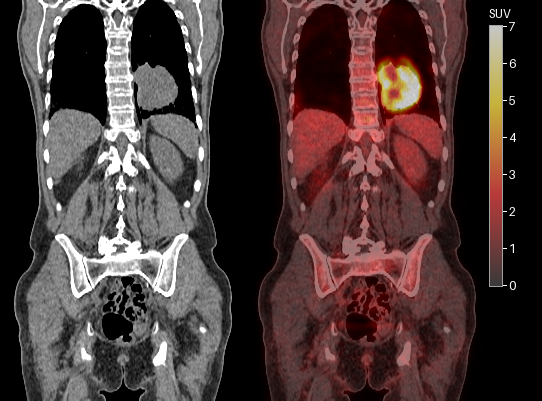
[18F]FDG PET/CT, coronal view; CT on the left, PET fused with CT on the right.
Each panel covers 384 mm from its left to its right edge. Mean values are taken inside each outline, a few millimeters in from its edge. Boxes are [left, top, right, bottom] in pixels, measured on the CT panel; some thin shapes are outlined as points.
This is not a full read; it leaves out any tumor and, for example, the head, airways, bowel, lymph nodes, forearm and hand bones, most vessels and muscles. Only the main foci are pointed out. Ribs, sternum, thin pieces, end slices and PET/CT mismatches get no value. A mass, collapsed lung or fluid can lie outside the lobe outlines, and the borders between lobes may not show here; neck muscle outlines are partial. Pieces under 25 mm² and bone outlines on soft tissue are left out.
The plane lies in the back part of the trunk.
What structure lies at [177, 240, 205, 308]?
Left gluteus medius, SUVmean 0.7.
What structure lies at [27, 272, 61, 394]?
Right gluteus maximus, SUVmean 0.6.
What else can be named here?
Sacrum: [83, 251, 161, 286]; SUVmean 1.5
Left ilium: [155, 232, 186, 295]; SUVmean 1.7
Left upper lobe: [131, 0, 188, 72]; SUVmean 0.6, well below the liver
Left femur: [200, 328, 205, 333]
Right upper lobe: outline 78,6 92,6 98,12 92,18 83,21 55,48 60,22 67,16 69,11; SUVmean 0.7, well below the liver
Right hip bone: [87, 324, 92, 334]
Left scapula: outline 191,0 200,0 198,4 198,8 201,15 202,36 201,44 199,47 199,57 201,60 201,68 199,72 197,72 196,67 198,65 197,54 201,40 200,21 195,2
Left deep back muscles: [126, 174, 157, 241]; SUVmean 0.8
Left kidney: [150, 135, 182, 181]; SUVmean 2.0, similar to the liver
Spleen: [151, 116, 197, 156]; SUVmean 2.1, similar to the liver
Liver: [48, 111, 100, 177]; SUVmean 2.0
Left ischium: [153, 341, 166, 364]; SUVmean 1.3
Right gluteus medius: [42, 240, 68, 301]; SUVmean 0.6
Left hip bone: [153, 322, 157, 333]
Left ribs: [136, 0, 144, 6] and [164, 0, 174, 3] and [175, 11, 182, 18] and [127, 17, 132, 23] and [181, 26, 186, 35] and [129, 34, 130, 38] and [185, 43, 190, 53] and [189, 64, 192, 76] and [191, 88, 195, 102] and [196, 116, 201, 128] and [136, 129, 139, 138] and [199, 146, 202, 160] and [139, 154, 148, 168] and [194, 180, 199, 190] and [185, 201, 188, 205]
Right ribs: [62, 0, 95, 10] and [53, 17, 61, 27] and [104, 19, 108, 25] and [104, 32, 106, 36] and [49, 34, 54, 44] and [48, 51, 53, 61] and [46, 69, 50, 81] and [46, 94, 48, 108] and [44, 122, 47, 136] and [104, 129, 107, 138] and [44, 150, 47, 162] and [98, 152, 105, 162] and [46, 178, 51, 188] and [57, 202, 59, 209]
Vertebrae (parts of 16 levels): [112, 0, 120, 3] and [96, 0, 134, 12] and [107, 17, 128, 33] and [107, 36, 127, 50] and [106, 51, 128, 65] and [105, 66, 130, 80] and [106, 79, 131, 93] and [107, 94, 133, 110] and [109, 111, 134, 126] and [109, 127, 133, 140] and [123, 144, 138, 173] and [107, 146, 120, 173] and [105, 165, 110, 177] and [132, 167, 137, 175] and [116, 176, 125, 190] and [117, 195, 122, 209] and [116, 215, 124, 231] and [109, 234, 128, 244] and [98, 236, 116, 254] and [125, 240, 139, 250]; SUVmean 1.9
Right ilium: outline 56,234 66,236 81,257 84,274 90,289 78,297 74,295 71,288 70,264 67,253 57,241; SUVmean 1.5
Right lower lobe: [49, 13, 106, 123]; SUVmean 0.5, well below the liver
Right deep back muscles: [85, 178, 116, 243]; SUVmean 0.8
Right scapula: outline 37,0 42,0 46,4 60,2 57,8 47,6 44,11 44,21 38,43 41,72 38,70 37,39 43,20 43,7
Left gluteus maximus: [180, 349, 207, 394] and [199, 285, 219, 327]; SUVmean 0.6
Right ischium: [81, 347, 90, 359]
Left lower lobe: [167, 62, 194, 121] and [131, 47, 157, 68] and outline 134,90 135,92 135,98 136,99 136,106 138,107 138,108 140,109 141,111 147,112 148,114 152,114 153,112 155,112 155,113 154,113 153,115 149,115 148,117 145,117 144,119 142,119 141,121 139,121 139,118 138,117 138,114 137,113 137,109 136,108 136,99 135,98 135,92
An area of increased uptake lies in the left lung field, in or next to the left lower lobe, covering [130, 58, 177, 111]; peak above SUV 7, the top of the scale.